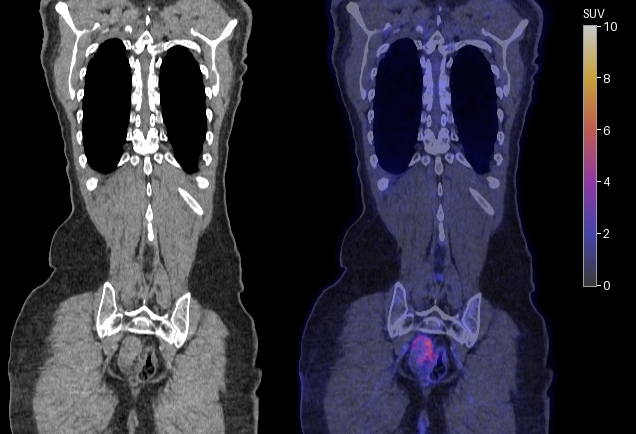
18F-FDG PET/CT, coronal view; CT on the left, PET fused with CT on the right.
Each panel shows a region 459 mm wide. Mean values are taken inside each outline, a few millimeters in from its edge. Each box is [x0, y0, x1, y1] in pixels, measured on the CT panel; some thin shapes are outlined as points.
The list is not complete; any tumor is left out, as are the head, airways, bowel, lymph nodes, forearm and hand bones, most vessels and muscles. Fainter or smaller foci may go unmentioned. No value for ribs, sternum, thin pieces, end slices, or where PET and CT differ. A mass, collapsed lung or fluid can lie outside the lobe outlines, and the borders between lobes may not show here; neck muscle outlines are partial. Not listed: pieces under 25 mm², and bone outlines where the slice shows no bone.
The plane lies in the back part of the trunk.
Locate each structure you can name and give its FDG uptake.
| Structure | Location | Uptake |
|---|---|---|
| left lower lobe | [159, 46, 206, 169] | SUVmean 0.5 |
| right lower lobe | [82, 54, 131, 175] | SUVmean 0.6 |
| right upper lobe | [92, 39, 124, 60] | SUVmean 0.6 |
| left deep back muscles | [149, 163, 196, 310] and [149, 14, 167, 41] | SUVmean 0.7 |
| right deep back muscles | [98, 165, 145, 308] and [124, 12, 143, 39] | SUVmean 0.7 |
| left gluteus maximus | [155, 311, 224, 433] | SUVmean 0.7 |
| right gluteus maximus | [35, 293, 112, 433] | SUVmean 0.7 |
| left gluteus medius | [192, 300, 201, 321] | - |
| left ilium | [171, 293, 189, 347] | SUVmean 1.2 |
| right ilium | [96, 283, 115, 336] | SUVmean 1.1 |
| sacrum | [125, 306, 174, 343] and [108, 313, 121, 335] | SUVmean 1.0 |
| left scapula | outline 230,21 235,21 235,24 228,36 218,42 213,54 213,66 218,77 215,96 212,92 212,88 216,83 216,76 212,68 211,47 203,39 191,32 192,30 199,33 209,40 217,39 | SUVmean 0.9 |
| right scapula | outline 58,2 65,5 72,24 79,32 91,30 94,25 97,25 93,31 82,32 76,42 75,59 70,72 70,87 74,93 73,97 70,96 69,92 69,72 76,35 56,10 55,7 | SUVmean 0.6 |
| vertebrae (parts of 12 levels) | [146, 18, 148, 24] and [126, 26, 131, 32] and [136, 32, 152, 45] and [132, 44, 143, 53] and [147, 44, 162, 55] and [149, 58, 153, 78] and [133, 60, 140, 78] and [133, 79, 141, 97] and [147, 79, 155, 97] and [135, 98, 140, 111] and [149, 98, 154, 111] and [135, 116, 139, 126] and [149, 116, 154, 126] and [132, 130, 157, 154] and [154, 153, 162, 162] and [130, 156, 138, 164] and [143, 158, 151, 173] and [147, 184, 150, 196] and [146, 206, 151, 219] and [147, 223, 152, 240] | SUVmean 1.0 |
| right ribs | [124, 40, 130, 48] and [85, 44, 96, 57] and [129, 56, 134, 68] and [80, 69, 84, 80] and [132, 77, 134, 85] and [77, 90, 82, 101] and [131, 95, 134, 104] and [77, 111, 81, 122] and [130, 112, 134, 122] and [127, 130, 131, 140] and [77, 132, 81, 143] and [119, 155, 128, 164] and [79, 156, 85, 166] and [87, 179, 95, 189] | - |
| left ribs | [163, 40, 199, 52] and [155, 58, 160, 68] and [200, 65, 207, 78] and [154, 76, 157, 87] and [205, 88, 210, 99] and [155, 93, 159, 104] and [207, 109, 211, 122] and [156, 111, 161, 122] and [159, 130, 165, 140] and [206, 132, 212, 143] and [165, 153, 177, 166] and [204, 155, 210, 164] and [198, 177, 207, 187] and outline 179,188 187,193 190,198 196,202 201,209 201,213 194,212 183,198 | - |
Further areas of uptake in the abdomen or pelvis: [133, 339, 140, 357]; peak SUV 5.5 in this picture.